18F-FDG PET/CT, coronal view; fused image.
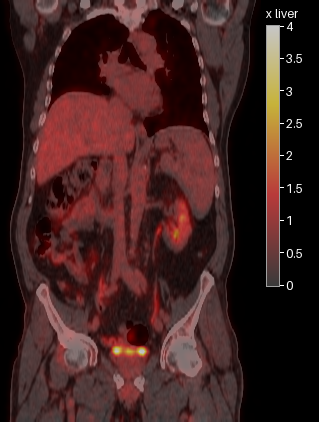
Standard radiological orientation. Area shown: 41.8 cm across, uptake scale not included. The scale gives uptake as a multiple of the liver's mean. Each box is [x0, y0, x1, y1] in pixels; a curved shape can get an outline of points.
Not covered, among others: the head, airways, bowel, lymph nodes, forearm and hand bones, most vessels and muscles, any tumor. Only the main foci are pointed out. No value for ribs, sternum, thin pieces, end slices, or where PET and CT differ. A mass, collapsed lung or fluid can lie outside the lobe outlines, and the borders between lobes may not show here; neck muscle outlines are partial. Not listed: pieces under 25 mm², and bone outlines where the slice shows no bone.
The plane lies in the middle of the trunk.
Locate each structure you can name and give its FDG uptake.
Left adrenal gland: [154, 166, 159, 174]. Urinary bladder, [110, 347, 147, 362], peak above 4 times the liver's mean, the top of the scale. Left kidney, [162, 200, 191, 252], mean uptake 1.1 times the liver's. The liver is at [37, 91, 134, 183], mean uptake on this slice 1.0 times the whole liver's mean. Left lower lobe, [144, 94, 207, 133], mean uptake 0.3 times the liver's. Right lower lobe: outline 58,88 109,88 109,90 107,93 91,93 90,90 67,90 66,93 58,93 55,99 50,102 52,91 57,91. The right middle lobe is at [52, 69, 104, 90], mean uptake 0.3 times the liver's. Left upper lobe, [143, 9, 201, 102], mean uptake 0.3 times the liver's. Right upper lobe [54, 16, 127, 71]: mean uptake 0.2 times the liver's. Pancreas: [100, 175, 109, 193]. Spleen [158, 128, 213, 218]: mean uptake 0.7 times the liver's. The stomach is at [154, 134, 168, 149]. Left atrium [117, 75, 153, 108]: mean uptake 0.8 times the liver's. The aorta is at [130, 159, 147, 252] and [137, 34, 155, 52], mean uptake 0.8 times the liver's. The left iliac artery is at [135, 272, 146, 287] and [160, 313, 165, 321]. Right iliac artery at [104, 284, 115, 296]. Left iliac vein, [121, 269, 139, 293] and [154, 319, 162, 330], mean uptake 0.7 times the liver's. Right common iliac vein at [111, 266, 120, 283]. Right iliac vein: [91, 319, 98, 330]. The inferior vena cava is at [112, 147, 127, 262] and [110, 100, 132, 127], mean uptake 0.8 times the liver's. The pulmonary artery is at [145, 56, 161, 68] and [105, 66, 127, 74], mean uptake 0.8 times the liver's. The left gluteus medius is at [208, 288, 226, 349], mean uptake 0.3 times the liver's. Right gluteus medius: [34, 313, 36, 324]. Left gluteus minimus [197, 303, 212, 352]: mean uptake 0.4 times the liver's. Right gluteus minimus [39, 303, 51, 343]: mean uptake 0.5 times the liver's. The left iliopsoas is at [162, 281, 199, 327] and [188, 381, 198, 396], mean uptake 0.2 times the liver's. Right iliopsoas, [52, 297, 86, 333] and [50, 363, 67, 390], mean uptake 0.3 times the liver's. Left ilium and acetabulum outline 203,272 208,272 211,275 213,283 202,300 199,315 193,328 195,346 184,346 183,343 175,346 165,356 162,368 160,356 165,338 171,328 180,319 183,319 189,309 197,302 200,293 200,278: mean uptake 0.5 times the liver's. The left pubic bone is at [134, 375, 144, 390]. Right ilium and acetabulum, outline 40,284 46,284 50,302 60,321 71,331 74,331 75,334 85,334 86,338 90,338 93,341 98,356 95,365 89,365 89,355 84,355 79,349 69,349 68,346 63,346 60,343 57,331 48,318 44,303 37,296, mean uptake 0.5 times the liver's. The right pubic bone is at [113, 375, 123, 387]. Left clavicle: [173, 0, 183, 8]. Right clavicle at [81, 0, 89, 8]. The left femur is at [166, 344, 202, 377], mean uptake 0.2 times the liver's. The right femur is at [64, 344, 87, 368], mean uptake 0.2 times the liver's. Left humerus, [201, 0, 229, 24], mean uptake 0.2 times the liver's. The right humerus is at [37, 0, 57, 15], mean uptake 0.2 times the liver's. Left scapula at [192, 3, 196, 8]. Vertebrae (parts of three levels) [115, 0, 122, 2] and [136, 0, 144, 2] and [116, 0, 156, 21] and [126, 22, 137, 27]: mean uptake 0.6 times the liver's. Right ribs: [87, 6, 117, 18] and [63, 31, 70, 40] and [55, 47, 60, 55] and [49, 66, 53, 74] and [47, 81, 51, 90] and [45, 97, 49, 105] and [39, 113, 44, 124] and [34, 141, 37, 152] and [31, 169, 34, 177] and [29, 197, 30, 202]. The left ribs are at [181, 22, 189, 30] and [192, 38, 198, 49] and [198, 56, 202, 68] and [200, 78, 204, 83] and [202, 94, 206, 102] and [203, 113, 207, 124] and [209, 131, 214, 143] and [215, 156, 218, 165] and [215, 188, 218, 196].
On PET there is increased uptake at [174, 231, 177, 237], in or next to the left kidney (peak uptake 2.4 times the liver's mean).